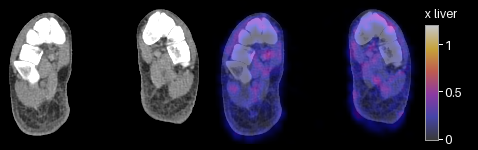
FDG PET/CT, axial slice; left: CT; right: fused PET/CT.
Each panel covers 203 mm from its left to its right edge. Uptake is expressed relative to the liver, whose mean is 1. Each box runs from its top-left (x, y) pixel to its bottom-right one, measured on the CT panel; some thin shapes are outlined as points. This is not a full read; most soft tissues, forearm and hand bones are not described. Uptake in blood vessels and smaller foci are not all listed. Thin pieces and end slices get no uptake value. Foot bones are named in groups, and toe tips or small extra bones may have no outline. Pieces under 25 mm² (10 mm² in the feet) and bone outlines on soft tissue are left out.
Ankle or foot level.
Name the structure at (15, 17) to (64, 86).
Right tarsal bones, mean uptake 0.1 times the liver's.
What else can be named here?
Left tarsal bones: (142, 12) to (189, 67); mean uptake 0.1 times the liver's